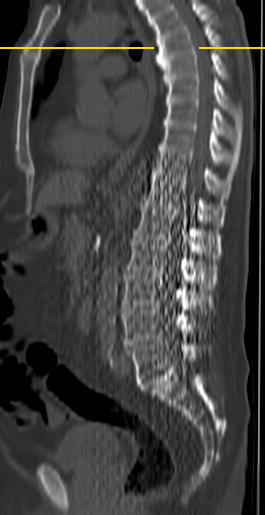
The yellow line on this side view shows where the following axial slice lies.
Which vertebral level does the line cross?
The line crosses the T6 vertebral body.
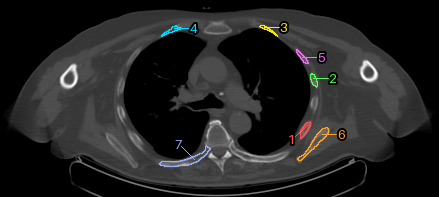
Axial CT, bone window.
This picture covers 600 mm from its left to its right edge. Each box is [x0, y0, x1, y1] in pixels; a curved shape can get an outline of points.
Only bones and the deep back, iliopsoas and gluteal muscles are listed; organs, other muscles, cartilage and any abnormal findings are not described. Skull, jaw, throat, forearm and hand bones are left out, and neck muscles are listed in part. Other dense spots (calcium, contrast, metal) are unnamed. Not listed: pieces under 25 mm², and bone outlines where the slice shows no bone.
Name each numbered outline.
1: left 6th rib
2: left 4th rib
3: left 2nd rib
4: right 2nd rib
5: left 3rd rib
6: left scapula
7: right 7th rib
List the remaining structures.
T6 vertebra: [206, 123, 229, 148] and [214, 159, 224, 170]
Part of T7: [222, 151, 230, 158] and [208, 153, 216, 158] and [235, 160, 242, 165]
Left 5th rib: [310, 97, 317, 111]
Left 7th rib: outline 233,140 237,149 256,156 272,156 288,152 283,158 269,162 243,160 229,149
Right 3rd rib: [127, 48, 140, 65]
Right 4th rib: [117, 78, 123, 95]
Right 5th rib: [117, 106, 124, 123]
Right 6th rib: [128, 132, 142, 150]
Sternum: [204, 21, 230, 34]
Left humerus: [359, 59, 377, 82]
Right humerus: [60, 63, 78, 89]
Right scapula: outline 106,133 114,135 127,150 136,163 135,167 113,147 107,139
Left deep back muscles: [225, 161, 251, 173]
Right deep back muscles: [191, 162, 217, 175]